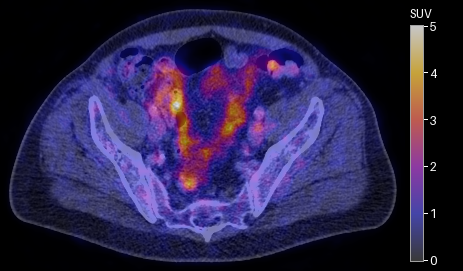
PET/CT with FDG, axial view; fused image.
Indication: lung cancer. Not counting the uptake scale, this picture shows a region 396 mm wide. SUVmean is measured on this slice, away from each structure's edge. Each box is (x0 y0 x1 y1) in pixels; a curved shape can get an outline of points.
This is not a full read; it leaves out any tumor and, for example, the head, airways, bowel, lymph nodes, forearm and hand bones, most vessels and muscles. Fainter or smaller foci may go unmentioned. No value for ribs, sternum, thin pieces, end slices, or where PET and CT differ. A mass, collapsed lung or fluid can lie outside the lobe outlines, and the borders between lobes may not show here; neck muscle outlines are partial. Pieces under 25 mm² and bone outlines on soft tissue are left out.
Pelvic level.
Outlined structures:
Left iliac artery: (254 106 263 118)
Right iliac artery: (149 105 157 116)
Left iliac vein: (247 119 263 144); mean SUV 2.0
Right iliac vein: (147 117 165 141); mean SUV 1.4
Right paraspinal muscles: (184 231 196 235)
Left gluteus maximus: (260 176 363 229); mean SUV 0.6
Right gluteus maximus: outline 53,179 68,180 114,200 143,217 148,227 130,229 119,222 64,204 50,192 49,183; mean SUV 0.5
Left gluteus medius: outline 346,105 356,111 360,123 356,169 284,192 284,186 301,166 335,138; mean SUV 0.7
Right gluteus medius: outline 60,108 68,111 72,142 84,157 122,185 120,195 106,192 83,179 55,172 46,164 44,128 50,114; mean SUV 0.7
Left gluteus minimus: outline 334,100 340,100 345,107 330,139 313,155 297,161 297,157 317,138 327,106; mean SUV 0.8
Right gluteus minimus: outline 73,100 83,102 89,135 111,163 111,169 90,156 78,141 72,121; mean SUV 0.7
Left iliopsoas muscle: (263 79 328 139); mean SUV 0.8
Right iliopsoas muscle: (86 83 146 144); mean SUV 0.8
Left iliac bone: outline 314,97 322,100 323,108 316,138 293,160 262,212 254,215 252,176 263,162 267,149 303,119; mean SUV 1.1
Right iliac bone: outline 92,96 99,99 116,135 139,153 153,203 154,218 151,221 138,210 115,166 93,139 89,112; mean SUV 1.1
Sacrum: outline 146,170 162,183 168,197 166,201 177,213 200,200 233,202 246,182 251,180 253,212 243,216 246,227 238,229 226,224 212,233 208,241 202,233 188,227 169,227 165,219 155,215; mean SUV 1.1
There is also increased uptake at (172 100 180 111) (peak above the display maximum of SUV 5), outside the named organs.